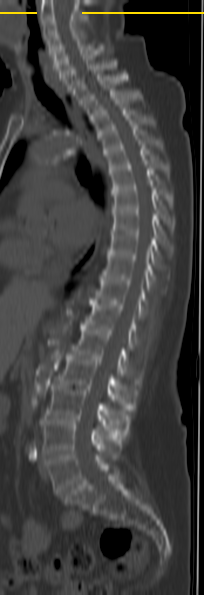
Sagittal CT along the spine; the yellow line, broken over the vertebra, marks the level of the next picture.
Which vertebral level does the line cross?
Level: C2.
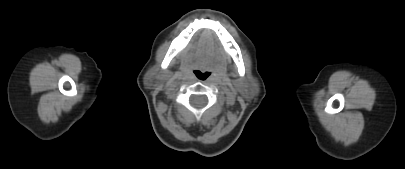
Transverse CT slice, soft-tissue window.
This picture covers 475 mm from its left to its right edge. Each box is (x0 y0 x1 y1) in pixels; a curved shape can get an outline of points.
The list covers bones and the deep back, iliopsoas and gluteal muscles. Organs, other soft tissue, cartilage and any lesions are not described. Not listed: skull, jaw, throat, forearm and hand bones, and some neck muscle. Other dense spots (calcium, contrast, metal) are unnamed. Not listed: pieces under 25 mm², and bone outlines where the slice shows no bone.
[{"structure": "C2 vertebra", "location": "(177 83 217 118)"}, {"structure": "left humerus", "location": "(326 94 344 113)"}, {"structure": "right humerus", "location": "(58 76 76 95)"}]